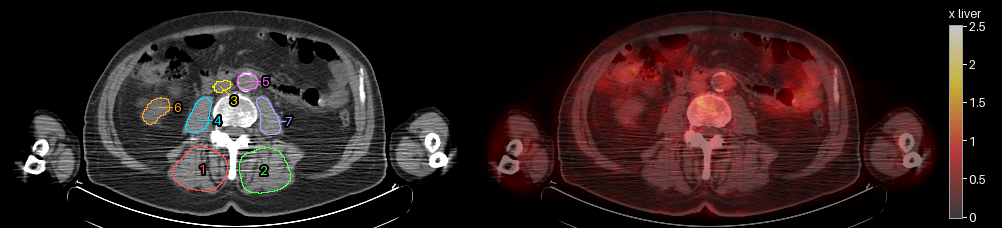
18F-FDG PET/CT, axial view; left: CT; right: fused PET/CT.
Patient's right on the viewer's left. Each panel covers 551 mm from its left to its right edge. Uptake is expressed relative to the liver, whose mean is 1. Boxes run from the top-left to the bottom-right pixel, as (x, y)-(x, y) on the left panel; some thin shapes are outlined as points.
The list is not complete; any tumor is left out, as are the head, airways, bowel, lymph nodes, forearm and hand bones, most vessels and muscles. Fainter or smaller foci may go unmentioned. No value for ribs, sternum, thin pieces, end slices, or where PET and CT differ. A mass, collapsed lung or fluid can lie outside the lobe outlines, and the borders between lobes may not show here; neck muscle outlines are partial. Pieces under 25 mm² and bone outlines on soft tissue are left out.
Abdominal level.
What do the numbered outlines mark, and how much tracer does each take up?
1: right deep back muscles, mean uptake 0.3 times the liver's
2: left deep back muscles, mean uptake 0.3 times the liver's
3: inferior vena cava
4: right psoas, mean uptake 0.5 times the liver's
5: aorta, mean uptake 0.8 times the liver's
6: right kidney
7: left psoas, mean uptake 0.3 times the liver's
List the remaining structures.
Vertebra: (213, 94)-(256, 126) and outline (215, 131) (226, 135) (232, 141) (240, 137) (247, 140) (246, 146) (236, 150) (232, 178) (229, 177) (229, 148) (225, 143) (220, 145) (212, 139) (212, 133); mean uptake 0.9 times the liver's